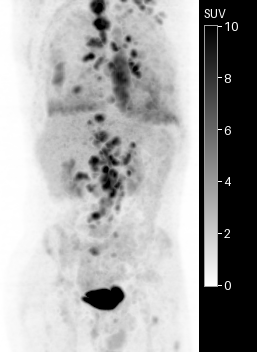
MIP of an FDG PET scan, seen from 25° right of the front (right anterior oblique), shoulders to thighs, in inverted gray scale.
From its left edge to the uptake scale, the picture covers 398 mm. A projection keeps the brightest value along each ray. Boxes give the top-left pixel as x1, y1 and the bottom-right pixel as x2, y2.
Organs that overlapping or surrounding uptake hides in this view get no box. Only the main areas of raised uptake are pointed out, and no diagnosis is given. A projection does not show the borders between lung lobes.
Organs that stand out:
- Left kidney: x1=119 y1=133 x2=153 y2=199; SUV up to 8.1 here
- Right kidney: x1=55 y1=153 x2=99 y2=202; SUV up to 9.1 here
- Bladder: x1=79 y1=282 x2=127 y2=312; peak above the display maximum of SUV 10
Increased uptake at the levels from the lower neck down to the chest, right of the midline covers x1=78 y1=0 x2=112 y2=45 (peak above the display maximum of SUV 10). An area of increased uptake lies in the chest, covering x1=84 y1=34 x2=116 y2=71; peak above the display maximum of SUV 10. A focus of increased uptake lies over the spine, at x1=91 y1=113 x2=106 y2=124; SUV up to 9.7 here. An area of increased uptake lies in the chest, left of the midline, covering x1=109 y1=48 x2=131 y2=114; SUV up to 9.4 here. Focal uptake in the chest, right of the midline, at x1=70 y1=84 x2=84 y2=99: SUV up to 7.5 here. A focus of increased uptake lies over the sacrum, at x1=87 y1=246 x2=100 y2=256; SUV up to 7.3 here.
Further areas of uptake project over the abdomen or pelvis at x1=90 y1=135 x2=131 y2=207, x1=87 y1=201 x2=106 y2=223, x1=128 y1=141 x2=135 y2=148 and x1=86 y1=119 x2=94 y2=126; highest among them: peak above the display maximum of SUV 10.